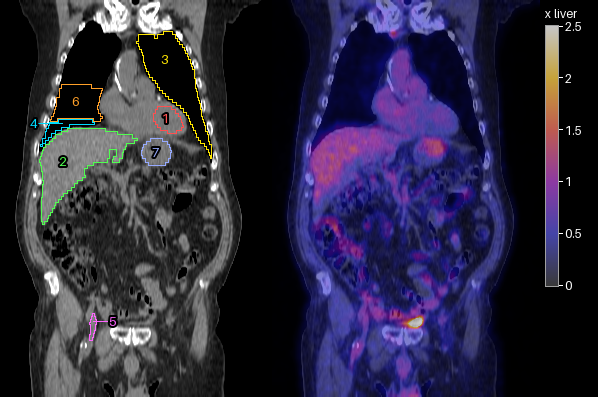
FDG PET/CT, coronal reformat; CT on the left, PET fused with CT on the right.
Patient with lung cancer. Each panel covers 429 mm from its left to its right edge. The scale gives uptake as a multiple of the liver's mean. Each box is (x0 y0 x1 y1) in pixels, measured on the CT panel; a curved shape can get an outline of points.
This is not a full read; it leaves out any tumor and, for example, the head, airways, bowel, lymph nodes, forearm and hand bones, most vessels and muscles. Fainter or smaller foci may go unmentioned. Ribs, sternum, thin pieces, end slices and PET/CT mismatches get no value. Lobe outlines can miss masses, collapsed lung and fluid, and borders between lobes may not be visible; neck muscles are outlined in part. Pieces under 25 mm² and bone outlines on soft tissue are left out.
The plane lies in the front part of the trunk.
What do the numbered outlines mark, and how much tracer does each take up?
1: left ventricle, mean uptake 0.7 times the liver's
2: liver, mean uptake on this slice 0.9 times the whole liver's mean
3: left upper lobe, mean uptake 0.2 times the liver's
4: right lower lobe
5: right external iliac or femoral vein
6: right middle lobe, mean uptake 0.2 times the liver's
7: stomach, mean uptake 0.9 times the liver's
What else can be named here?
Right upper lobe: (61 22 119 87); mean uptake 0.2 times the liver's
Pancreas: (109 178 118 205) and (142 166 151 177)
Myocardium: (140 100 186 137); mean uptake 0.6 times the liver's
Right atrium: (100 88 127 127); mean uptake 0.8 times the liver's
Right ventricle: (123 91 154 133); mean uptake 0.7 times the liver's
Aorta: (116 50 137 99); mean uptake 0.8 times the liver's
Right external iliac or femoral artery: (86 306 93 321)
Right femoral artery: (81 341 85 346)
Portal and splenic vein: outline 99,163 107,166 108,169 113,169 119,175 124,175 127,169 131,169 132,166 139,166 139,168 130,172 126,183 119,183 107,171 89,168 89,166 98,166
Pulmonary artery: (135 75 154 93); mean uptake 0.8 times the liver's
Right iliopsoas: (58 288 82 340); mean uptake 0.5 times the liver's
Left pubic bone: (133 328 150 346); mean uptake 0.5 times the liver's
Left ilium: (201 281 203 287)
Right pubic bone: (111 325 130 343); mean uptake 0.6 times the liver's
Right ilium: (45 272 58 293); mean uptake 0.5 times the liver's
Left clavicle: (140 3 159 24); mean uptake 0.5 times the liver's
Right clavicle: (105 0 126 24); mean uptake 0.5 times the liver's
Sternum: (139 19 147 30) and (121 22 126 30)
Right ribs: (94 16 99 18) and (79 22 84 30) and (69 41 72 46) and (62 53 66 62) and (56 75 61 83) and (51 97 55 105) and (44 116 48 127) and (34 144 38 155)
Left ribs: (176 31 181 40) and (186 47 190 55) and (193 59 197 68) and (196 78 200 87) and (201 100 205 112) and (206 122 212 137) and (212 153 216 158)
There is also increased uptake at (136 316 150 327) (peak above 2.5 times the liver's mean, the top of the scale).